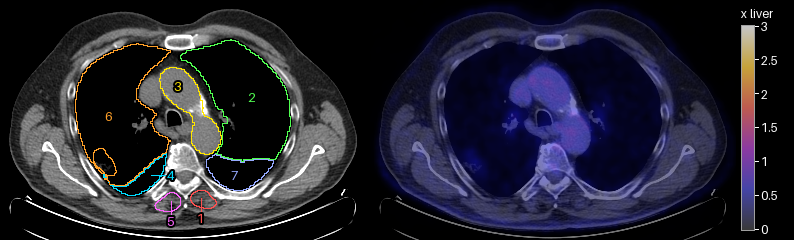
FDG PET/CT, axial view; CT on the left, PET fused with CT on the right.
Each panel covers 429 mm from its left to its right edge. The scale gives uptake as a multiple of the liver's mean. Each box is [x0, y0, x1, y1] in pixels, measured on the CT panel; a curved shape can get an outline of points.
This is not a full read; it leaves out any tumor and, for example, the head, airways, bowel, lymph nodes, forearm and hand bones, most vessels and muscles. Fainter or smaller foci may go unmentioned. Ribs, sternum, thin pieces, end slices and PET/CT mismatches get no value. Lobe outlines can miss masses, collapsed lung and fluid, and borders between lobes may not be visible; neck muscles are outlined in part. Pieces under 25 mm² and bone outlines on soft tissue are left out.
Chest.
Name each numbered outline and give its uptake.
1: left deep back muscles, mean uptake 0.2 times the liver's
2: left upper lobe, mean uptake 0.2 times the liver's
3: aorta, mean uptake 0.7 times the liver's
4: right lower lobe
5: right deep back muscles, mean uptake 0.2 times the liver's
6: right upper lobe, mean uptake 0.2 times the liver's
7: left lower lobe, mean uptake 0.2 times the liver's
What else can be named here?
Left scapula: outline 315,145 320,146 323,152 315,154 298,176 279,184 269,195 263,195 276,184 287,180 299,172 308,160
Right scapula: outline 45,142 49,142 58,154 61,167 73,178 89,186 96,195 92,194 86,187 70,178 60,169 56,156 50,151 43,150 42,147
Sternum: [164, 35, 194, 50]
Vertebrae (parts of two levels): [168, 144, 199, 172] and [170, 177, 178, 183] and [192, 177, 198, 181] and [170, 180, 199, 197] and [153, 188, 166, 199]; mean uptake 0.5 times the liver's
Right ribs: [81, 58, 91, 68] and [68, 85, 74, 99] and [70, 118, 76, 136] and outline 81,158 89,163 101,179 101,185 111,197 92,180 85,170 and [149, 170, 169, 195]
Left ribs: [272, 66, 290, 85] and [291, 105, 298, 119] and [283, 136, 294, 157] and outline 201,170 208,179 230,191 245,191 261,182 269,182 251,198 220,198 200,176